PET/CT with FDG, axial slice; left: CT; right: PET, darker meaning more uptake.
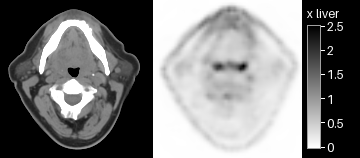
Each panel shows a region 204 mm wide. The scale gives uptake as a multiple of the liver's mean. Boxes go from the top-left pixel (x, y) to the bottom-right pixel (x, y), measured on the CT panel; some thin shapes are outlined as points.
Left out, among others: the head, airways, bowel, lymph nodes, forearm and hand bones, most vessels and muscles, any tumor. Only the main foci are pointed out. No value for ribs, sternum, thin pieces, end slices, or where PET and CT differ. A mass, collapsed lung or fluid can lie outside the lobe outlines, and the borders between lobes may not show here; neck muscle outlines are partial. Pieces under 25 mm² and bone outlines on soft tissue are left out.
Level of the upper cervical spine.
[{"structure": "cervical vertebra", "location": "(64, 80) to (81, 93) and outline (53, 86) (57, 93) (62, 94) (64, 102) (69, 106) (78, 104) (83, 95) (90, 92) (90, 87) (94, 92) (92, 98) (73, 113) (73, 118) (67, 117) (68, 112) (54, 99) (50, 90)", "uptake": "about 0.7 x liver"}]
A focus of increased uptake lies at the level of the upper neck, left of the midline, in front of the spine, at (77, 63) to (93, 70); peak above the display maximum of 2.5 x liver. A focus of increased uptake lies at the level of the upper neck, near the midline, in front of the spine, at (61, 63) to (71, 69); up to 2.0 x liver.